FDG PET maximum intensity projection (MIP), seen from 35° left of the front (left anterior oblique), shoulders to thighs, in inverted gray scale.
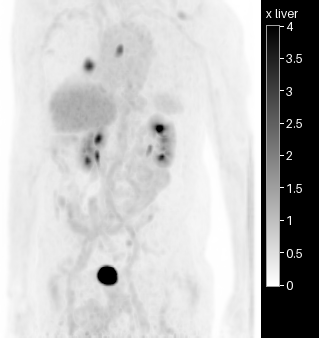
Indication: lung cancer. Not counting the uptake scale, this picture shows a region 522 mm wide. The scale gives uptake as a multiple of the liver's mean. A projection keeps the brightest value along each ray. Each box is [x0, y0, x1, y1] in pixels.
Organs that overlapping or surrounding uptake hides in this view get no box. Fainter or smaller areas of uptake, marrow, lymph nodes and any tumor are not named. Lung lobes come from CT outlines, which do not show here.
Liver [48, 82, 129, 140]: projected value about 1.1 x the liver's mean. Spleen, [143, 90, 184, 118], projected value about 0.6 x the liver's mean. Left kidney, [142, 117, 178, 173], peak above 4 times the liver's mean, the top of the scale. Right kidney [75, 128, 109, 178]: peak uptake 3.9 times the liver's mean. The urinary bladder is at [93, 264, 119, 288], peak above 4 times the liver's mean, the top of the scale.
There is a focus of increased uptake in the right lung field, in or next to the right middle lobe (peak uptake 3.3 times the liver's mean), at [82, 59, 95, 73]. There is a focus of increased uptake in the chest, near the midline (peak uptake 2.4 times the liver's mean), at [115, 44, 124, 58].